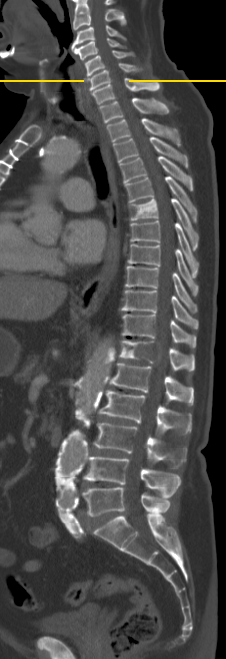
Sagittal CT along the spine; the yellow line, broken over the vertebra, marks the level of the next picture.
The line crosses the C6 vertebral body.
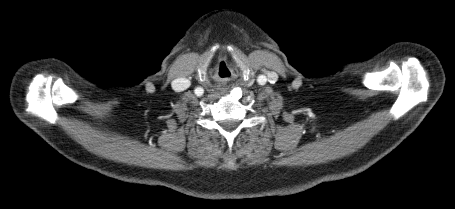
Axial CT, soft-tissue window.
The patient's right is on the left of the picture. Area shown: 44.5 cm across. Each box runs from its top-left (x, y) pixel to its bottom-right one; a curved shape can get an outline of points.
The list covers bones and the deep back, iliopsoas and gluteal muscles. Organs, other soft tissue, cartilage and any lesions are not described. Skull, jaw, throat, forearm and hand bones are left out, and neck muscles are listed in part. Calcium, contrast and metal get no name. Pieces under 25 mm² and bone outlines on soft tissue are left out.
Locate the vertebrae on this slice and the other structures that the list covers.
| Structure | Location |
|---|---|
| C6 | (201, 88) to (252, 118) |
| part of C7 | outline (253, 117) (265, 117) (266, 121) (251, 127) (242, 127) (235, 135) (231, 148) (217, 128) (202, 127) (196, 122) (209, 120) (217, 123) (224, 131) (232, 132) (242, 120) and (239, 111) to (245, 118) and (212, 112) to (217, 119) |
| left clavicle | (359, 63) to (401, 89) |
| right clavicle | (52, 80) to (81, 104) |
| left scapula | (388, 58) to (427, 120) |
| right scapula | (26, 75) to (60, 126) |
| left paraspinal muscles (part) | (238, 132) to (268, 161) |
| right paraspinal muscles (part) | (189, 134) to (220, 161) |